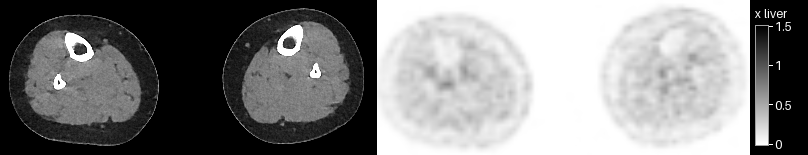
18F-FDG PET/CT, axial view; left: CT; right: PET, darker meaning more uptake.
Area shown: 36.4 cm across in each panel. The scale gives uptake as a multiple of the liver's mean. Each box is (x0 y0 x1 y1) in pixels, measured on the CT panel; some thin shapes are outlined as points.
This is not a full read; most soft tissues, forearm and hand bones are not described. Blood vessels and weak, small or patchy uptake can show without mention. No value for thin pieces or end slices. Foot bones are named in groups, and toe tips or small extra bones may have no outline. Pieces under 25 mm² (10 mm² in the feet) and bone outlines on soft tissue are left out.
Lower legs.
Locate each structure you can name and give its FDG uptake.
On this slice:
Left fibula: (311 63 321 79)
Right fibula: (53 74 64 90)
Left tibia: (277 25 304 56); about 0.1 x liver
Right tibia: (65 32 93 62); about 0.2 x liver